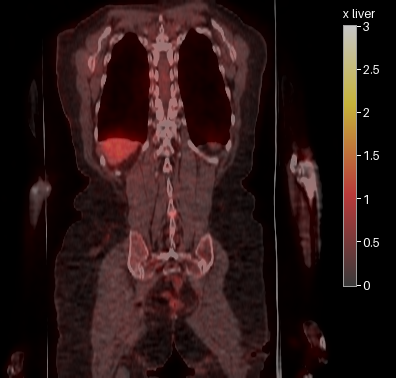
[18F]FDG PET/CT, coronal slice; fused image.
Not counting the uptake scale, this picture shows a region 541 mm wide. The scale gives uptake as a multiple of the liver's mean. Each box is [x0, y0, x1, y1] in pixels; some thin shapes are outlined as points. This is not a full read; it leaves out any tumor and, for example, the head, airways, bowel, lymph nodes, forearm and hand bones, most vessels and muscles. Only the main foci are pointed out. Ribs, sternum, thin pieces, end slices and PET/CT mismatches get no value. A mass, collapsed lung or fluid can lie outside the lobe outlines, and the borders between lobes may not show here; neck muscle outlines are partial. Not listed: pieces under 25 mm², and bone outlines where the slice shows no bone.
The plane lies in the back part of the trunk.
Anatomy and uptake:
- Liver: [99, 137, 137, 165]; here 1.0 times the whole liver's mean
- Left lower lobe: [178, 31, 230, 143]; mean uptake 0.2 times the liver's
- Right lower lobe: [98, 44, 148, 143]; mean uptake 0.2 times the liver's
- Right upper lobe: [112, 34, 138, 52]
- Spleen: [209, 144, 220, 149]
- Left deep back muscles: [172, 144, 210, 252] and [164, 16, 179, 40]; mean uptake 0.3 times the liver's
- Right deep back muscles: [128, 162, 168, 252] and [143, 19, 158, 40]; mean uptake 0.3 times the liver's
- Left gluteus maximus: [188, 244, 242, 374]; mean uptake 0.2 times the liver's
- Right gluteus maximus: [92, 244, 141, 374]; mean uptake 0.3 times the liver's
- Left ilium: [196, 234, 212, 274]; mean uptake 0.4 times the liver's
- Right ilium: [127, 231, 147, 277]; mean uptake 0.5 times the liver's
- Sacrum: [141, 244, 202, 277]; mean uptake 0.4 times the liver's
- Left humerus: [291, 156, 296, 171]
- Left scapula: outline 213,22 215,22 215,24 221,28 224,40 229,41 230,46 233,47 235,58 231,58 228,44 224,43 222,40 222,34 219,30 216,30
- Right scapula: outline 106,28 109,28 108,36 105,36 104,40 101,41 100,49 94,59 94,68 91,71 88,65 88,59 93,53 97,52 99,37 102,36
- Vertebrae (parts of 15 levels): [159, 16, 162, 21] and [159, 25, 163, 33] and [156, 34, 168, 43] and [146, 41, 177, 52] and [153, 53, 157, 65] and [168, 53, 172, 65] and [155, 72, 157, 80] and [170, 72, 172, 80] and [154, 87, 158, 96] and [170, 87, 174, 96] and [153, 100, 162, 118] and [168, 100, 179, 118] and [153, 119, 180, 136] and [152, 134, 158, 143] and [175, 134, 180, 143] and [157, 137, 174, 155] and [154, 150, 157, 158] and [163, 156, 171, 171] and [167, 178, 171, 196] and [168, 200, 174, 215] and [169, 216, 174, 230] and [169, 231, 174, 240]; mean uptake 0.5 times the liver's
- Right ribs: [110, 34, 121, 46] and [140, 37, 147, 46] and [104, 53, 109, 65] and [148, 53, 151, 61] and [149, 69, 153, 77] and [101, 75, 105, 86] and [150, 84, 153, 93] and [150, 100, 153, 108] and [95, 103, 98, 115] and [148, 119, 151, 124] and [94, 128, 97, 140] and [143, 141, 148, 149] and [100, 156, 103, 165] and [116, 172, 119, 174]
- Left ribs: [197, 28, 210, 36] and [176, 34, 183, 43] and [213, 47, 220, 55] and [174, 50, 178, 61] and [219, 66, 224, 77] and [174, 69, 177, 77] and [175, 84, 178, 90] and [226, 87, 230, 99] and [178, 100, 182, 105] and [232, 116, 234, 124] and [181, 119, 185, 124] and [227, 141, 230, 149] and [187, 141, 197, 152] and [208, 156, 217, 165]